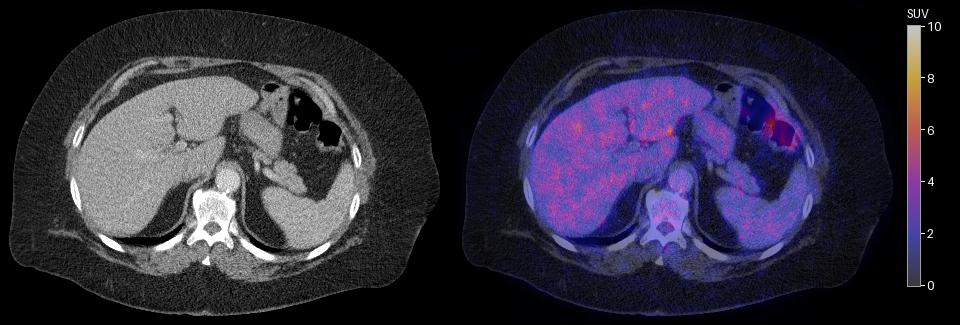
18F-FDG PET/CT, axial slice; CT on the left, PET fused with CT on the right.
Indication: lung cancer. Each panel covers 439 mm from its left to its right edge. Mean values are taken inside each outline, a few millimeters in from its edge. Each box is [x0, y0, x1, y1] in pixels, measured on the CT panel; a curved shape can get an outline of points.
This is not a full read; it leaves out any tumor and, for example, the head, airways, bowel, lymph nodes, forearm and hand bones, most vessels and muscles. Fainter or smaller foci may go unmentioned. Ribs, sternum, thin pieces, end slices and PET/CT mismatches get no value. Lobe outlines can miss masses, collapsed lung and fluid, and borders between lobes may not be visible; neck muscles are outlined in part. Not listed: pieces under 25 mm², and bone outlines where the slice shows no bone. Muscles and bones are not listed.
Lower chest and upper abdomen.
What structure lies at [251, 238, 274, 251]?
Lower lobe of the left lung.
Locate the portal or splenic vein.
At [263, 168, 279, 181] and [175, 139, 187, 149] and [166, 115, 173, 120].
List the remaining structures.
Lower lobe of the right lung: [124, 225, 180, 243]
IVC: [183, 162, 204, 178]; mean SUV 1.8
Stomach with its contents: [241, 96, 280, 158]; mean SUV 2.9
Spleen: [261, 161, 353, 248]; mean SUV 2.3
Liver: [77, 76, 257, 234]; mean SUV 3.1
Pancreas: [274, 161, 305, 192] and [255, 152, 268, 160]; mean SUV 2.1
Aorta: [215, 168, 239, 192]; mean SUV 2.6